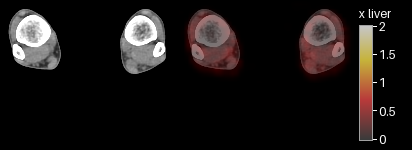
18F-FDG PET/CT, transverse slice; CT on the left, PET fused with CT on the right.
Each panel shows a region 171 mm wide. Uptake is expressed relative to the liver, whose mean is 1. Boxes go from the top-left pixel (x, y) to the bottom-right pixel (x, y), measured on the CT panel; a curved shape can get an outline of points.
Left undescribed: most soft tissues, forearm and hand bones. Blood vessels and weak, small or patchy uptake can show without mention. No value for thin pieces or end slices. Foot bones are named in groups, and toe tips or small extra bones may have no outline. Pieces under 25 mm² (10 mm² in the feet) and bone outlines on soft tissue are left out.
Lower legs.
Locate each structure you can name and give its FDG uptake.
Left fibula at (153, 42) to (164, 56). The right fibula is at (13, 44) to (24, 59). The left tibia is at (124, 15) to (156, 45), mean uptake 0.1 times the liver's. The right tibia is at (15, 15) to (50, 47), mean uptake 0.1 times the liver's.